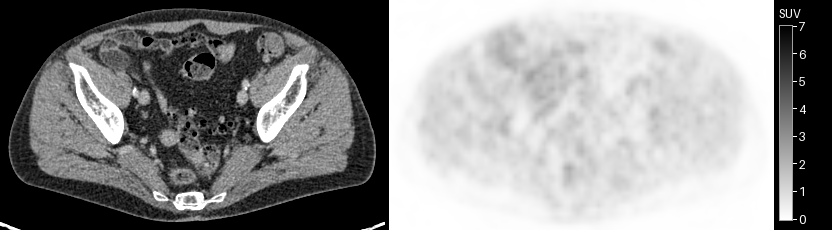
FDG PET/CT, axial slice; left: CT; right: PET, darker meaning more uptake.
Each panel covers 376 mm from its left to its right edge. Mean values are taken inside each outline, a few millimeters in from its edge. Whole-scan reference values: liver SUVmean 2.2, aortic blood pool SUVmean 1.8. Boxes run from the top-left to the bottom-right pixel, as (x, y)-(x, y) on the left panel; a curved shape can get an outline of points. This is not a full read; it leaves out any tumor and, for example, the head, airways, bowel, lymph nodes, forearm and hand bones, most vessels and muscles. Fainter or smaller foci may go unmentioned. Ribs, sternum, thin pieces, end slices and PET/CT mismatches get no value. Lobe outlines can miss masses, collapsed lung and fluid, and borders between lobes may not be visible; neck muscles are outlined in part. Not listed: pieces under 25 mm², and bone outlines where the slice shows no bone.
Pelvic level.
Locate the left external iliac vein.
At (237, 89)-(248, 103).
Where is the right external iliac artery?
At (132, 87)-(137, 96).
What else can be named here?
Left external iliac artery: (241, 78)-(248, 88)
Right iliopsoas muscle: (71, 52)-(128, 103); mean SUV 1.1
Left iliopsoas muscle: outline (303, 49) (310, 52) (310, 59) (297, 63) (270, 99) (257, 102) (249, 91) (255, 75); mean SUV 1.1
Right gluteus medius: (32, 77)-(103, 154); mean SUV 1.1
Right gluteus maximus: outline (35, 140) (91, 163) (108, 164) (131, 172) (147, 187) (153, 200) (140, 199) (119, 186) (58, 176) (44, 170) (35, 154); mean SUV 0.7
Left gluteus medius: (275, 74)-(348, 154); mean SUV 1.0
Right gluteus minimus: outline (57, 67) (67, 72) (74, 96) (96, 124) (100, 137) (89, 133) (64, 105) (55, 80); mean SUV 1.1
Left gluteus minimus: outline (320, 67) (330, 72) (321, 97) (308, 113) (291, 128) (285, 129) (286, 121) (308, 94) (312, 72); mean SUV 0.9
Right external iliac vein: (138, 90)-(148, 103)
Sacrum: (172, 192)-(225, 210) and (154, 192)-(167, 200); mean SUV 0.8
Left gluteus maximus: outline (343, 138) (345, 160) (334, 170) (289, 177) (240, 199) (232, 197) (235, 187) (261, 167) (275, 161) (305, 157); mean SUV 0.7
Right iliac bone: (71, 63)-(122, 143); mean SUV 1.4
Left iliac bone: (257, 64)-(308, 142); mean SUV 1.2